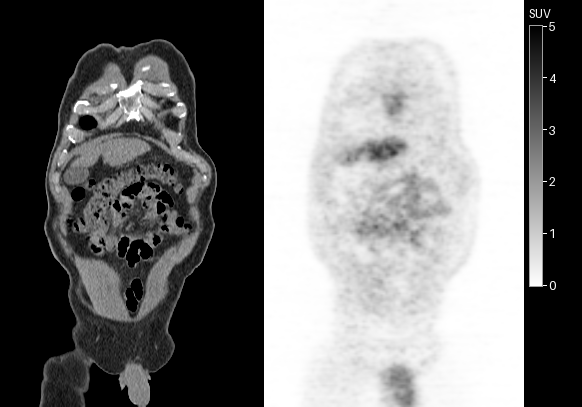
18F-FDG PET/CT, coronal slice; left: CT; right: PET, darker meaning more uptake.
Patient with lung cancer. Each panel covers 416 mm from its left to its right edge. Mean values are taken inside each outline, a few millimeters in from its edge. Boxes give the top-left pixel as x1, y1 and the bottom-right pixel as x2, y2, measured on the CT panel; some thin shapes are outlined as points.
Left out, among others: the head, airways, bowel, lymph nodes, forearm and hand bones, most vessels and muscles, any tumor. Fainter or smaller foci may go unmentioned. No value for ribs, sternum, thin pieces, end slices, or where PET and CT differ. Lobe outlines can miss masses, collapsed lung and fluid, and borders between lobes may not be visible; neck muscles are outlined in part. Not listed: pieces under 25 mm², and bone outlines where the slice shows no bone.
The plane lies in the front part of the trunk.
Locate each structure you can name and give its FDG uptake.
Gallbladder, x1=65 y1=167 x2=87 y2=183, SUVmean 0.4. The liver is at x1=70 y1=139 x2=149 y2=168, SUVmean 2.6. The right middle lobe is at x1=81 y1=118 x2=95 y2=128. Sternum: x1=117 y1=81 x2=141 y2=121. Right rib at x1=74 y1=103 x2=78 y2=110.